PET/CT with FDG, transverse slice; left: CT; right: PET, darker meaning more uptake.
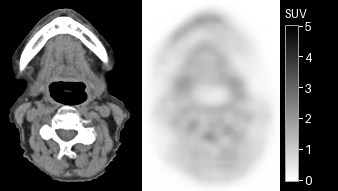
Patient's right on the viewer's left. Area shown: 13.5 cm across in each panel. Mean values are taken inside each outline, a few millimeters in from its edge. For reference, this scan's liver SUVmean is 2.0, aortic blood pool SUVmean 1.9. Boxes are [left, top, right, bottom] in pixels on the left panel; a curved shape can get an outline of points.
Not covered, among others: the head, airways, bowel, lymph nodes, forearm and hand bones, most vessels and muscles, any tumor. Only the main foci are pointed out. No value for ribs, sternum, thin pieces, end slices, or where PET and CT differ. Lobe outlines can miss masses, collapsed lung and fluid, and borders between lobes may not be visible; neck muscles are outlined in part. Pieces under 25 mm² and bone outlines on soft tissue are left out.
Level of the middle cervical spine.
[{"structure": "cervical vertebrae (parts of two levels)", "location": "[56, 106, 75, 120] and [41, 115, 94, 157]", "uptake": "SUVmean 1.4"}]